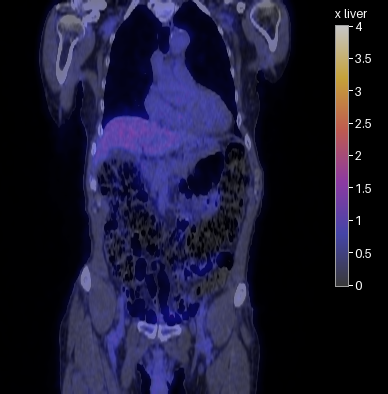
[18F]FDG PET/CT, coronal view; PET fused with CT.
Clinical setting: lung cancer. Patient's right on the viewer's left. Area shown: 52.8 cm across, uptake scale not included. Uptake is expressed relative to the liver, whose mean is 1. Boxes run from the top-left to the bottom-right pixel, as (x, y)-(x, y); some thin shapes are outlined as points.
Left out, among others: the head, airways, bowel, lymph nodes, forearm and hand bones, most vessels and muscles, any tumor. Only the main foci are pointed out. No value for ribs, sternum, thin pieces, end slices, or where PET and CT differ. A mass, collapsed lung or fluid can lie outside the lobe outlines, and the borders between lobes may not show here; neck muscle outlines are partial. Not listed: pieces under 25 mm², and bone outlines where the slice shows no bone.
The plane lies in the front part of the trunk.
| Structure | Location | Uptake |
|---|---|---|
| gallbladder | (109, 147)-(135, 158) | mean uptake 0.6 times the liver's |
| liver | (94, 116)-(194, 174) | here 1.0 times the whole liver's mean |
| left lower lobe | (235, 125)-(238, 133) | - |
| right middle lobe | (102, 84)-(147, 124) | mean uptake 0.3 times the liver's |
| left upper lobe | (174, 3)-(237, 118) | mean uptake 0.2 times the liver's |
| right upper lobe | (106, 6)-(160, 87) | mean uptake 0.2 times the liver's |
| pancreas | (148, 159)-(187, 190) | mean uptake 0.7 times the liver's |
| stomach | (183, 138)-(218, 168) | mean uptake 0.6 times the liver's |
| myocardium | outline (194, 91) (214, 91) (215, 94) (218, 94) (229, 109) (231, 116) (231, 124) (227, 130) (222, 130) (221, 133) (210, 133) (209, 130) (202, 130) (201, 127) (195, 124) (187, 108) (189, 97) | mean uptake 0.6 times the liver's |
| right atrium | (144, 88)-(171, 121) | mean uptake 0.8 times the liver's |
| left ventricle | (199, 97)-(226, 127) | mean uptake 0.7 times the liver's |
| right ventricle | (164, 106)-(201, 130) | mean uptake 0.8 times the liver's |
| aorta | (158, 75)-(181, 99) and (169, 31)-(188, 52) | mean uptake 0.7 times the liver's |
| left external iliac or femoral artery | (200, 306)-(205, 318) | - |
| left femoral artery | (205, 338)-(210, 346) | - |
| right external iliac or femoral artery | (117, 297)-(122, 309) | - |
| right femoral artery | (110, 331)-(113, 337) | - |
| left external iliac or femoral vein | (196, 313)-(204, 346) | - |
| right external iliac or femoral vein | (117, 306)-(124, 334) | - |
| main pulmonary artery | (174, 66)-(195, 96) | mean uptake 0.7 times the liver's |
| left iliopsoas | (206, 288)-(234, 346) | mean uptake 0.3 times the liver's |
| right iliopsoas | (89, 278)-(116, 334) | mean uptake 0.3 times the liver's |
| left pubic bone | (158, 325)-(180, 340) | mean uptake 0.6 times the liver's |
| left ilium | (235, 285)-(245, 305) | mean uptake 0.4 times the liver's |
| right pubic bone | (137, 322)-(156, 337) | mean uptake 0.7 times the liver's |
| right ilium | (81, 269)-(90, 290) | - |
| left clavicle | (224, 0)-(231, 2) | - |
| right clavicle | (74, 0)-(105, 12) | mean uptake 0.4 times the liver's |
| left humerus | (251, 0)-(280, 52) | mean uptake 0.2 times the liver's |
| right humerus | (56, 16)-(85, 83) | mean uptake 0.3 times the liver's |
| left scapula | (237, 3)-(244, 12) | - |
| right scapula | (81, 9)-(99, 27) and (57, 3)-(76, 15) | mean uptake 0.4 times the liver's |
| vertebrae (parts of two levels) | (161, 3)-(168, 5) and (155, 3)-(173, 21) | mean uptake 0.7 times the liver's |
| right ribs | (124, 0)-(138, 18) and (148, 3)-(152, 8) and (110, 34)-(114, 43) and (106, 56)-(108, 65) and (102, 81)-(105, 90) and (101, 100)-(103, 108) and (98, 125)-(102, 137) and (92, 144)-(94, 155) and (90, 178)-(94, 183) | - |
| left ribs | (194, 0)-(209, 15) and (175, 6)-(176, 12) and (218, 28)-(222, 33) and (227, 47)-(229, 55) and (230, 69)-(233, 77) and (235, 91)-(237, 102) and (237, 116)-(240, 127) and (245, 134)-(250, 149) | - |